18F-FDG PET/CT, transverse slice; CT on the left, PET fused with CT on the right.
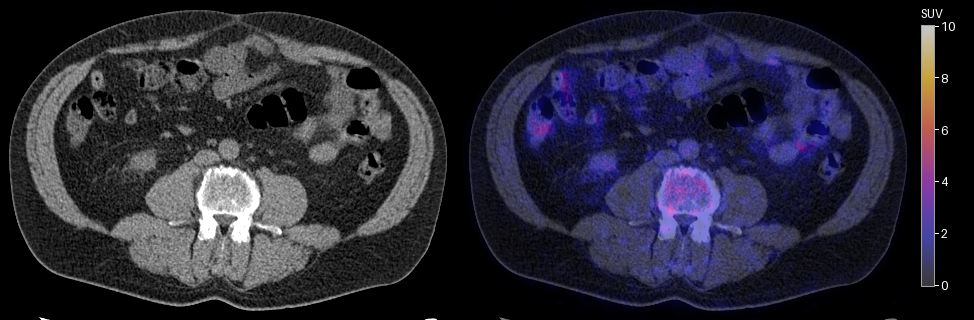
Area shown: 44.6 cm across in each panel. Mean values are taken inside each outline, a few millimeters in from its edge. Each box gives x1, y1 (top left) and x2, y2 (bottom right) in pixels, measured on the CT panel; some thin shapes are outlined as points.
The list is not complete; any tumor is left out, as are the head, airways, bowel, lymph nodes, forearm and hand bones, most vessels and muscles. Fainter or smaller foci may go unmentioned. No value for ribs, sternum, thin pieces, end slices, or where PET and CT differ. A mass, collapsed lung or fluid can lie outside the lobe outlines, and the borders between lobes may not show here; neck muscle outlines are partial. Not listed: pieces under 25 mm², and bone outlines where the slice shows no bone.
Abdomen.
Right kidney: x1=134 y1=153 x2=154 y2=167. Aorta, x1=218 y1=139 x2=239 y2=159, SUVmean 2.0. The inferior vena cava is at x1=194 y1=150 x2=219 y2=164, SUVmean 1.4. Left deep back muscles, x1=227 y1=236 x2=303 y2=284, SUVmean 0.9. The right deep back muscles are at x1=134 y1=231 x2=216 y2=282, SUVmean 0.9. Left psoas, x1=260 y1=171 x2=303 y2=224, SUVmean 0.9. Right psoas, x1=149 y1=165 x2=196 y2=216, SUVmean 0.9. The vertebrae (parts of two levels) are at x1=198 y1=168 x2=280 y2=241 and x1=169 y1=220 x2=182 y2=224 and x1=207 y1=226 x2=214 y2=236 and x1=231 y1=230 x2=240 y2=241, SUVmean 2.7.